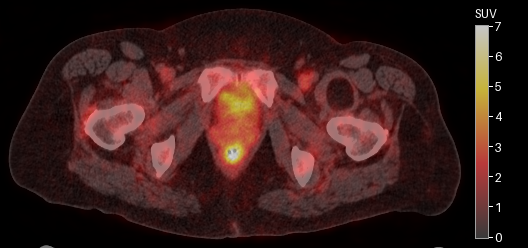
18F-FDG PET/CT, axial view; PET fused with CT.
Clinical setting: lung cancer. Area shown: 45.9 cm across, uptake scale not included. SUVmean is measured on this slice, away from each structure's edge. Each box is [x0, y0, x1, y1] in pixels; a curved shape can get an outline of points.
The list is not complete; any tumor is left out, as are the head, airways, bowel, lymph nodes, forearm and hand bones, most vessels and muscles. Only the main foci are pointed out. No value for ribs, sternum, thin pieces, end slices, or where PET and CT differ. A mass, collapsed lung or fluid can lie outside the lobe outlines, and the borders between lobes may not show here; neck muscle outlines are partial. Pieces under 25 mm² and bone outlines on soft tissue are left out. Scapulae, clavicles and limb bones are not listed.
Pelvic level.
[{"structure": "left iliac or femoral artery", "location": "[310, 72, 317, 80]"}, {"structure": "right iliac or femoral artery", "location": "[156, 64, 165, 72]"}, {"structure": "left iliac or femoral vein", "location": "[298, 75, 311, 88]"}, {"structure": "right iliac or femoral vein", "location": "[163, 69, 174, 77]"}, {"structure": "left gluteus maximus", "location": "[263, 158, 396, 215]", "uptake": "SUVmean 0.6"}, {"structure": "right gluteus maximus", "location": "[73, 150, 197, 214]", "uptake": "SUVmean 0.7"}, {"structure": "left iliopsoas", "location": "[335, 89, 351, 108] and [317, 81, 326, 103]"}, {"structure": "right iliopsoas", "location": "[124, 69, 151, 98]", "uptake": "SUVmean 1.0"}, {"structure": "left hip bone", "location": "[241, 70, 276, 106] and [292, 145, 314, 186]", "uptake": "SUVmean 1.9"}, {"structure": "right hip bone", "location": "[198, 67, 236, 101] and [150, 136, 174, 177]", "uptake": "SUVmean 1.7"}]
There is increased uptake at [223, 94, 251, 112] and [225, 143, 241, 162] (highest among them: peak above SUV 7, the top of the scale).